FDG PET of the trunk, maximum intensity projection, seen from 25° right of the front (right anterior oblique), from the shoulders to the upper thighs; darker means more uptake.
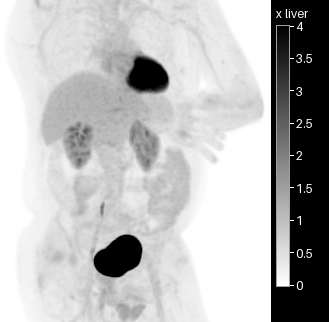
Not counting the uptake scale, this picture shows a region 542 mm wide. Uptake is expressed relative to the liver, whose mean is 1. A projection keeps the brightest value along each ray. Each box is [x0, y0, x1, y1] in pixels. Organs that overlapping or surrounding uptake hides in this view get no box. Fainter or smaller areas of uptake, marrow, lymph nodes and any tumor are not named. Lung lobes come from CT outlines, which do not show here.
Organs that stand out:
Heart: [100, 49, 170, 96]; peak over 4 x liver, where the scale ends
Liver: [40, 72, 152, 155]; projected value about 1.1 x the liver's mean
Left kidney: [126, 118, 163, 177]; peak uptake 2.4 times the liver's mean
Right kidney: [60, 117, 98, 171]; peak uptake 2.7 times the liver's mean
Urinary bladder: [91, 233, 143, 279]; peak over 4 x liver, where the scale ends